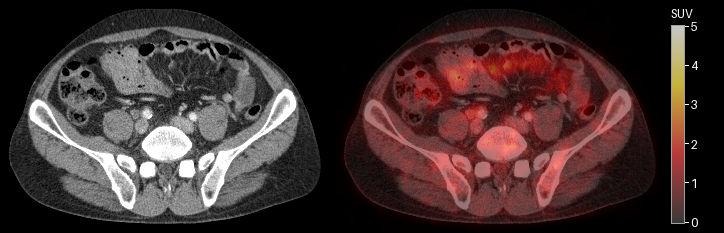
FDG PET/CT, axial slice; CT on the left, PET fused with CT on the right.
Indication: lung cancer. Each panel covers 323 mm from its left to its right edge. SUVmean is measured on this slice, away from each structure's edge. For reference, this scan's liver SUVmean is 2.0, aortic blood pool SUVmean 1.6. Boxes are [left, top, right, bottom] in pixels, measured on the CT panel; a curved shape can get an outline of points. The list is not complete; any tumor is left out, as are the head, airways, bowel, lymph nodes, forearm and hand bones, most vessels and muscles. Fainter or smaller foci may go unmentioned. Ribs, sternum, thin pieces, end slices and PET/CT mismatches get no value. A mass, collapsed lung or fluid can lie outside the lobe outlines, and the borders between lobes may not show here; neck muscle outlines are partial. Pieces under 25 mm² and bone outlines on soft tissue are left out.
Pelvis.
Left iliac artery at [190, 112, 198, 120]. Right iliac artery: [142, 109, 152, 117]. The left iliac vein is at [173, 117, 195, 133]. The right iliac vein is at [134, 118, 147, 133]. The left deep back muscles are at [173, 181, 199, 213], SUVmean 0.7. Right deep back muscles [137, 180, 164, 213]: SUVmean 0.7. Left gluteus maximus [223, 172, 266, 200]: SUVmean 0.7. Right gluteus maximus [59, 175, 113, 208]: SUVmean 0.7. The left gluteus medius is at outline 291,115 296,120 295,133 276,159 241,176 228,176 234,161 245,150 273,132, SUVmean 0.7. Right gluteus medius, outline 31,124 98,164 109,182 103,185 49,162 31,139, SUVmean 0.8. Left psoas [197, 106, 225, 139]: SUVmean 0.8. The left iliacus is at outline 271,100 269,114 261,128 235,145 219,148 223,140 255,121, SUVmean 0.9. The right iliopsoas is at [57, 110, 132, 151], SUVmean 0.9. The left ilium is at outline 283,89 292,92 295,108 286,119 233,157 225,169 215,200 206,206 200,189 217,155 256,134 267,122 271,107, SUVmean 1.2. The right ilium is at outline 37,98 47,104 71,140 96,152 112,155 118,168 135,186 132,208 120,203 110,177 95,157 69,145 29,117 29,107, SUVmean 1.1. The sacrum is at [117, 155, 136, 171] and [199, 154, 213, 169] and [140, 163, 155, 173] and [180, 160, 193, 171]. The vertebra is at [142, 127, 190, 159] and [180, 167, 192, 176] and [145, 172, 153, 176], SUVmean 1.6.